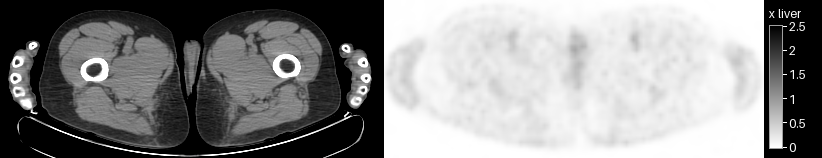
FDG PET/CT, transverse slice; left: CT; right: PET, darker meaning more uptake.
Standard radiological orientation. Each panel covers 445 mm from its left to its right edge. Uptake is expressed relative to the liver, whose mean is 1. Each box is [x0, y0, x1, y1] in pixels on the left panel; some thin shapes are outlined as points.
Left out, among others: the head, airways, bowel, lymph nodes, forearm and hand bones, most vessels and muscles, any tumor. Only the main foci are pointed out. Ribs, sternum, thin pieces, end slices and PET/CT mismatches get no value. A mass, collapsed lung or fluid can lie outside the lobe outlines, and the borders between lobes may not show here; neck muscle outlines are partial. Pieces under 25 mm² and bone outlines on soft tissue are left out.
Upper thighs.
Anatomy and uptake:
Left gluteus maximus: [238, 86, 305, 132]; mean uptake 0.2 times the liver's
Right gluteus maximus: [77, 89, 148, 132]; mean uptake 0.2 times the liver's
Left femur: [273, 54, 300, 77]; mean uptake 0.2 times the liver's
Right femur: [80, 58, 108, 81]; mean uptake 0.2 times the liver's